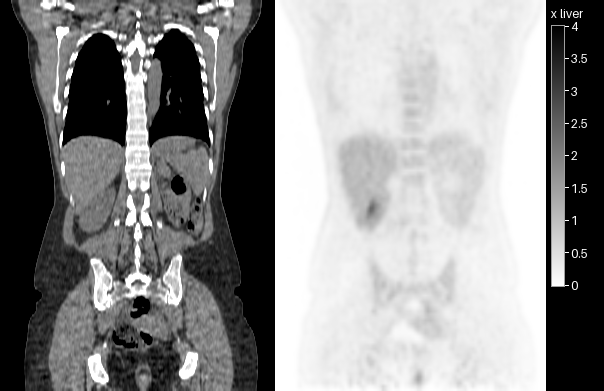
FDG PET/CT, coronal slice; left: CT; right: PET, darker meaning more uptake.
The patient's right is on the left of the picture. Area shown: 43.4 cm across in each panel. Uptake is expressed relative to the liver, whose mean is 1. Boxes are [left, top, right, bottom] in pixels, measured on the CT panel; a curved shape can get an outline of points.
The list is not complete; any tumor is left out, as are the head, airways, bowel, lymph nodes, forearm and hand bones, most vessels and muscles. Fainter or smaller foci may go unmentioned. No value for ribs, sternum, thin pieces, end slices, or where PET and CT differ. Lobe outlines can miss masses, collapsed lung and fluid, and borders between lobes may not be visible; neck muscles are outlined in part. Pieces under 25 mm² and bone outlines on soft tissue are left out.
The plane lies in the back part of the trunk.
[{"structure": "right kidney", "location": "[80, 188, 114, 230]"}, {"structure": "liver", "location": "[64, 138, 121, 215]", "uptake": "mean uptake on this slice 1.0 times the whole liver's mean"}, {"structure": "left lower lobe", "location": "[149, 53, 208, 143]", "uptake": "mean uptake 0.3 times the liver's"}, {"structure": "right lower lobe", "location": "[63, 59, 126, 143]", "uptake": "mean uptake 0.3 times the liver's"}, {"structure": "left upper lobe", "location": "[155, 28, 199, 68]", "uptake": "mean uptake 0.2 times the liver's"}, {"structure": "right upper lobe", "location": "[74, 34, 119, 71]", "uptake": "mean uptake 0.3 times the liver's"}, {"structure": "spleen", "location": "[163, 147, 207, 193]", "uptake": "mean uptake 0.7 times the liver's"}, {"structure": "stomach", "location": "[154, 138, 194, 152]", "uptake": "mean uptake 0.8 times the liver's"}, {"structure": "aorta", "location": "[148, 59, 161, 118]", "uptake": "mean uptake 0.7 times the liver's"}, {"structure": "left deep back muscles", "location": "[142, 228, 176, 271] and [141, 6, 158, 37]", "uptake": "mean uptake 0.3 times the liver's"}, {"structure": "right deep back muscles", "location": "[102, 228, 132, 274] and [117, 9, 134, 40]", "uptake": "mean uptake 0.3 times the liver's"}, {"structure": "left gluteus maximus", "location": "[185, 278, 230, 390]", "uptake": "mean uptake 0.3 times the liver's"}, {"structure": "right gluteus maximus", "location": "[51, 282, 92, 390]", "uptake": "mean uptake 0.3 times the liver's"}, {"structure": "left gluteus medius", "location": "[182, 266, 190, 284]"}, {"structure": "right gluteus medius", "location": "[87, 269, 93, 287]"}, {"structure": "left psoas", "location": "[152, 178, 160, 209]"}, {"structure": "right psoas", "location": "[118, 178, 125, 209]"}, {"structure": "left ilium", "location": "[163, 256, 181, 306]", "uptake": "mean uptake 0.8 times the liver's"}, {"structure": "left ischium", "location": "[179, 350, 197, 377]", "uptake": "mean uptake 0.5 times the liver's"}, {"structure": "right ilium", "location": "[90, 256, 111, 309]", "uptake": "mean uptake 0.8 times the liver's"}, {"structure": "right ischium", "location": "[88, 353, 107, 384]", "uptake": "mean uptake 0.5 times the liver's"}, {"structure": "sacrum", "location": "[108, 269, 167, 302]", "uptake": "mean uptake 0.8 times the liver's"}, {"structure": "left clavicle", "location": "[198, 0, 217, 12]"}, {"structure": "right clavicle", "location": "[59, 3, 73, 12]"}, {"structure": "left humerus", "location": "[224, 9, 229, 15]"}, {"structure": "left scapula", "location": "outline 214,22 216,22 216,24 218,28 218,37 217,38 217,49 216,50 216,62 215,63 215,77 214,78 214,80 215,81 215,87 216,88 216,93 215,94 215,99 214,100 214,108 212,109 212,112 212,109 210,108 210,106 211,105 211,103 213,102 213,100 215,96 215,84 214,83 214,69 215,68 215,44 214,43 214,41 212,40 212,38 210,37 210,34 209,33 206,33 206,31 204,30 204,25 213,25 214,24 and [219, 0, 233, 12]"}, {"structure": "right scapula", "location": "outline 56,25 62,25 62,27 63,28 68,28 67,33 65,33 64,34 64,37 63,37 62,38 62,40 60,41 60,43 59,44 59,49 58,50 58,87 57,88 57,99 58,100 58,102 60,103 60,108 59,109 59,112 55,112 55,109 53,105 53,97 54,96 55,91 56,90 56,69 57,68 57,63 58,62 58,41 56,37 and [41, 0, 55, 12]", "uptake": "mean uptake 0.4 times the liver's"}, {"structure": "vertebrae (parts of 17 levels)", "location": "[136, 13, 140, 18] and [136, 22, 139, 27] and [135, 31, 140, 40] and [119, 34, 126, 40] and [148, 38, 154, 43] and [128, 41, 145, 49] and [123, 47, 133, 55] and [138, 47, 148, 55] and [138, 59, 142, 74] and [126, 63, 132, 74] and [127, 75, 143, 90] and [127, 91, 144, 105] and [127, 106, 145, 118] and [127, 119, 146, 134] and [126, 135, 148, 152] and [125, 153, 151, 171] and [127, 172, 150, 190] and [127, 194, 133, 209] and [144, 194, 148, 205] and [131, 213, 134, 221] and [141, 213, 144, 224] and [126, 213, 130, 224] and [146, 213, 151, 224] and [114, 219, 119, 224] and [134, 222, 141, 240] and [157, 222, 160, 227] and [135, 244, 140, 255] and [135, 260, 139, 268]", "uptake": "mean uptake 0.8 times the liver's"}, {"structure": "right ribs", "location": "[93, 25, 96, 27] and [104, 31, 115, 37] and [77, 34, 89, 46] and [117, 44, 122, 49] and [70, 53, 76, 62] and [122, 59, 126, 65] and [66, 69, 72, 80] and [125, 72, 126, 80] and [64, 88, 68, 99] and [63, 106, 66, 121] and [59, 131, 62, 146] and [61, 163, 63, 174] and [70, 194, 73, 205]"}, {"structure": "left ribs", "location": "outline 168,22 169,25 183,25 184,28 188,28 189,31 192,31 194,37 192,37 191,33 186,33 185,30 179,30 178,27 168,27 167,30 164,30 164,25 167,25 and [155, 34, 161, 40] and [195, 44, 201, 52] and [149, 47, 153, 55] and [200, 59, 204, 68] and [144, 59, 149, 68] and [201, 72, 206, 83] and [143, 72, 146, 80] and [204, 88, 207, 99] and [205, 106, 208, 118] and [209, 131, 212, 143] and [209, 160, 211, 171] and [204, 191, 206, 199]"}]
Increased uptake in or close to the right kidney lies at [94, 203, 99, 212]; peak uptake 2.3 times the liver's mean.